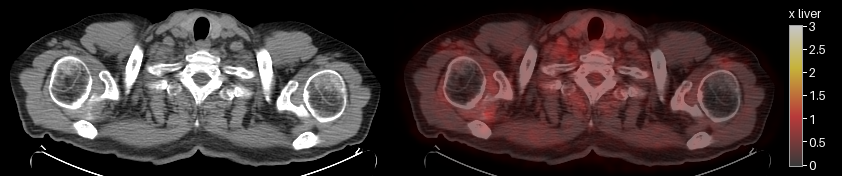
18F-FDG PET/CT, transverse slice; left: CT; right: fused PET/CT.
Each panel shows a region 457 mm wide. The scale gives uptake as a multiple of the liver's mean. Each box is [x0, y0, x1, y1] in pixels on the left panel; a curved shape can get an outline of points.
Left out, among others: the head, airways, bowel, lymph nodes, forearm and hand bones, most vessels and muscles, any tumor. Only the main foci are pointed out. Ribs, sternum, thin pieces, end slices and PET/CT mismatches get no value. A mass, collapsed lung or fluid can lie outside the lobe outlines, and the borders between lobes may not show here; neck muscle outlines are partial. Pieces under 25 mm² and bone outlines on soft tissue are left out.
Lower neck and top of the chest.
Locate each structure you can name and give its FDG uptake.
| Structure | Location | Uptake |
|---|---|---|
| left thyroid lobe | [209, 18, 221, 38] | - |
| right thyroid lobe | [181, 16, 197, 33] | - |
| left deep back muscles | [203, 94, 227, 124] | mean uptake 0.4 times the liver's |
| right deep back muscles | [170, 89, 193, 121] | mean uptake 0.5 times the liver's |
| left clavicle | [258, 51, 272, 100] | - |
| right clavicle | [125, 48, 141, 92] | - |
| left humerus | [303, 70, 345, 121] | mean uptake 0.1 times the liver's |
| right humerus | [49, 57, 91, 108] | mean uptake 0.2 times the liver's |
| left scapula | [276, 82, 310, 117] and [294, 131, 319, 148] | mean uptake 0.4 times the liver's |
| right scapula | [83, 72, 119, 106] and [73, 120, 96, 137] | mean uptake 0.5 times the liver's |
| vertebrae (parts of three levels) | [186, 51, 219, 62] and [177, 65, 223, 104] and [167, 84, 180, 94] and [220, 89, 232, 99] | - |
| right ribs | [149, 64, 180, 74] and [154, 80, 167, 88] | - |
| left ribs | [224, 67, 253, 78] and [233, 87, 244, 96] | - |